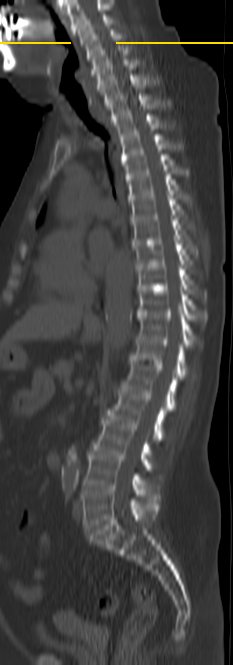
Sagittal CT along the spine; the yellow line, broken over the vertebra, marks the level of the next picture.
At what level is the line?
The slice is at C4.
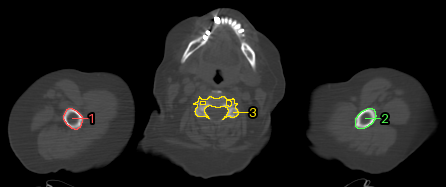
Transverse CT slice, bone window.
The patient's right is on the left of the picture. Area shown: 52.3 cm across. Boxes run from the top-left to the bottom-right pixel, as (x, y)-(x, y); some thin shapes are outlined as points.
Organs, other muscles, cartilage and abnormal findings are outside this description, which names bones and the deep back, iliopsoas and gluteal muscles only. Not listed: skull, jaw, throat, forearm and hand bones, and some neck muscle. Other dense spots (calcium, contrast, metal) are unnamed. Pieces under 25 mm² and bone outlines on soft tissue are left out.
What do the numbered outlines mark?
1: right humerus
2: left humerus
3: C4
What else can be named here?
Part of C3: (212, 90)-(220, 94)